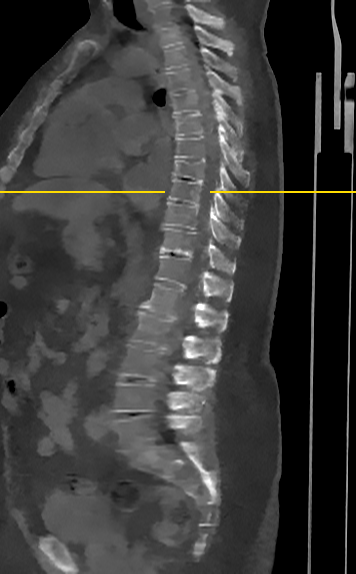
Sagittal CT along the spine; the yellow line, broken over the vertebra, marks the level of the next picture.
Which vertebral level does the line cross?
The line runs through the body of T9.
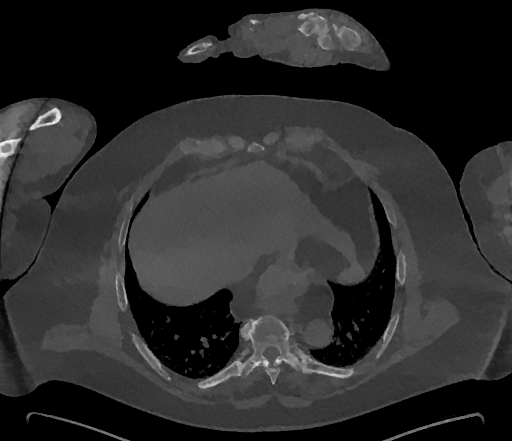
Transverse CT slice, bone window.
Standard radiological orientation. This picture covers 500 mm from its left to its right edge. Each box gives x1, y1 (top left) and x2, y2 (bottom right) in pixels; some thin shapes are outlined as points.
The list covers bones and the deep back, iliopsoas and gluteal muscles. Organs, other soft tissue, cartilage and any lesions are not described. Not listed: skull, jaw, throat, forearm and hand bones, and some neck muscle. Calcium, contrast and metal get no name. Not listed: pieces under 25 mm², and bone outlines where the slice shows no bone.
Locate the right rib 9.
Outline 236,360 242,361 234,375 213,386 204,388 195,386 196,383 219,373.
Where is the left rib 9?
Outline 293,345 315,362 336,368 353,368 353,373 348,377 335,377 314,371 307,372 293,350.
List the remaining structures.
Right rib 7: x1=115 y1=273 x2=126 y2=309
Right rib 8: outline 132,333 146,345 170,380 158,373 143,357 132,340
Right rib 6: x1=118 y1=199 x2=133 y2=247
Left rib 6: x1=385 y1=208 x2=396 y2=226
Part of T8: x1=265 y1=369 x2=278 y2=384
Left paraspinal muscles: x1=278 y1=370 x2=327 y2=395
Left rib 8: x1=377 y1=313 x2=399 y2=358
Left rib 7: x1=397 y1=250 x2=405 y2=284
Right paraspinal muscles: x1=220 y1=371 x2=267 y2=395
T9: x1=236 y1=316 x2=306 y2=377
Sternum: x1=247 y1=143 x2=264 y2=151